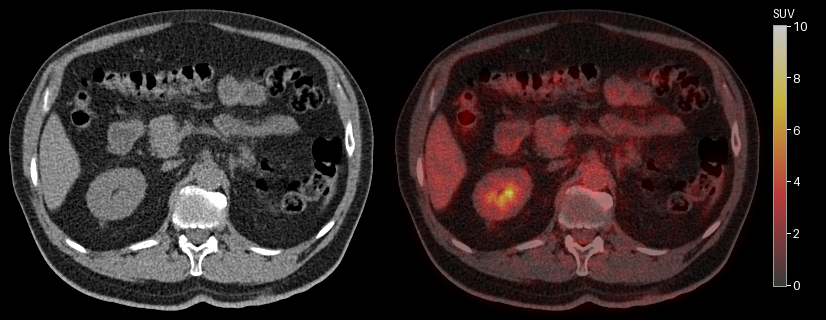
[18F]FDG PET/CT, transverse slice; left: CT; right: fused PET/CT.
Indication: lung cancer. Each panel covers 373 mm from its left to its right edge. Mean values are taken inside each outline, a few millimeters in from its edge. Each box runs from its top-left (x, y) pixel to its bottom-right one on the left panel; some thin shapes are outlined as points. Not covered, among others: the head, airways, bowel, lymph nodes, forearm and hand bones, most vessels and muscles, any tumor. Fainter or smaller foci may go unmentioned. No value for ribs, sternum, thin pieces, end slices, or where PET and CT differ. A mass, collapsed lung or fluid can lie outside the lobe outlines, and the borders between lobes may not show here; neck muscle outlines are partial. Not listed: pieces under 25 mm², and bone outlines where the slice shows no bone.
The slice passes through the abdomen.
The left adrenal is at (228, 155) to (244, 174). Right kidney (86, 169) to (146, 218): mean SUV 3.1. Liver (39, 113) to (79, 209): mean SUV 2.3. Pancreas, (150, 115) to (181, 157) and (228, 119) to (238, 129) and (242, 150) to (252, 160), mean SUV 1.8. The spleen is at (325, 190) to (332, 203). Aorta (196, 162) to (221, 188): mean SUV 2.7. IVC: (162, 161) to (178, 171). Portal or splenic vein: (179, 129) to (189, 140) and (202, 129) to (212, 132). Left paraspinal muscles (205, 247) to (289, 281): mean SUV 0.9. Right paraspinal muscles (97, 249) to (187, 278): mean SUV 0.8. Vertebrae (parts of two levels) outline (193, 185) (196, 189) (205, 192) (221, 193) (226, 199) (226, 204) (221, 209) (217, 209) (198, 195) (183, 192) and (179, 235) to (186, 246) and (208, 236) to (218, 251) and (182, 242) to (212, 274): mean SUV 1.1. The right ribs are at (31, 158) to (36, 183) and (66, 239) to (84, 251) and (130, 241) to (156, 249). Left ribs at (345, 121) to (353, 154) and (317, 221) to (333, 237) and (253, 249) to (279, 254).
Increased uptake in or close to the right kidney lies at (99, 183) to (131, 208); SUV up to 8.2 here.